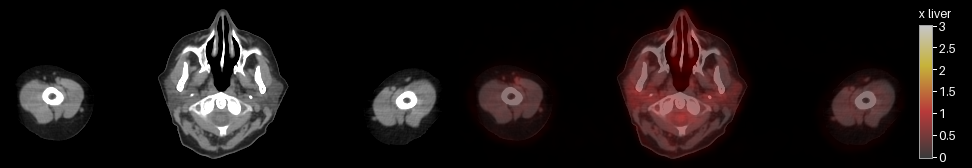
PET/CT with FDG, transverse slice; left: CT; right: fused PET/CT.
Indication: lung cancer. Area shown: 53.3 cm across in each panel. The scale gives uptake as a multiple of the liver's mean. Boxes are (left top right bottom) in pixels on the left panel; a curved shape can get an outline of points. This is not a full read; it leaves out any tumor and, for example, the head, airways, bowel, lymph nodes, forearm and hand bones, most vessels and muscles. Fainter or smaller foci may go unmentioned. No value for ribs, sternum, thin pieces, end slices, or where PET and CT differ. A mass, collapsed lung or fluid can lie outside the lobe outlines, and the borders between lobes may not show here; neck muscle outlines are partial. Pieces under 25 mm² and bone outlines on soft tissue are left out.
Level of the upper cervical spine.
Anatomy and uptake:
Left humerus: (396 91 416 108)
Right humerus: (43 87 62 104)
Cervical vertebrae (parts of two levels): outline 219,93 239,100 251,110 241,115 232,113 223,96 217,96 213,100 213,106 205,116 189,109 204,98 and (216 98 225 108) and (220 127 226 135)